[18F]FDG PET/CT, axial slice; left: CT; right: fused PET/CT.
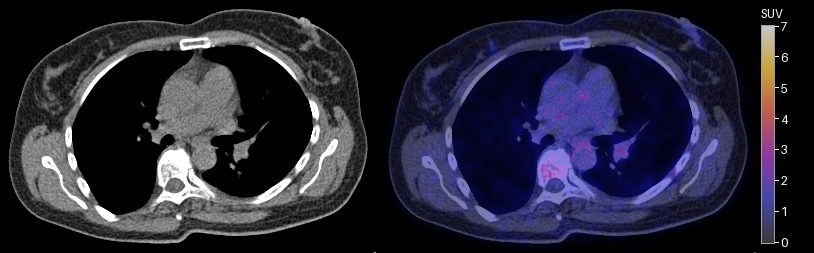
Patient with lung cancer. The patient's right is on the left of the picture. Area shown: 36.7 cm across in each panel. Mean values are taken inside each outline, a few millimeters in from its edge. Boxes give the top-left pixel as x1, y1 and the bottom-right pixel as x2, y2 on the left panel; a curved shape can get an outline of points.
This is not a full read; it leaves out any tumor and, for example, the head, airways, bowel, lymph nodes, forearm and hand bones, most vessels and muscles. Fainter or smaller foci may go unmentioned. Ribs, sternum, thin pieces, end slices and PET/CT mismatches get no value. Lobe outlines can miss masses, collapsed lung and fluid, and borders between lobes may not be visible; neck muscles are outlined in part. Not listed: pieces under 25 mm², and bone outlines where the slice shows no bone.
The slice passes through the chest.
Left lower lobe x1=203 y1=147 x2=302 y2=197: SUVmean 0.7. Right lower lobe, x1=87 y1=146 x2=163 y2=212, SUVmean 0.6. Left upper lobe x1=203 y1=46 x2=311 y2=149: SUVmean 0.5. The right upper lobe is at x1=72 y1=52 x2=191 y2=178, SUVmean 0.5. The aorta is at x1=163 y1=78 x2=197 y2=108 and x1=192 y1=144 x2=216 y2=169, SUVmean 1.4. Pulmonary artery, outline 214,69 223,70 233,86 222,111 189,134 158,131 178,116 200,108 203,101 201,82 and x1=238 y1=147 x2=248 y2=157, SUVmean 1.3. Left deep back muscles x1=184 y1=199 x2=222 y2=217: SUVmean 0.7. Right deep back muscles, x1=147 y1=203 x2=174 y2=223, SUVmean 0.8. Left scapula: x1=300 y1=140 x2=337 y2=192. The right scapula is at outline 45,156 50,157 54,162 61,174 64,187 72,195 84,202 86,208 68,195 60,183 58,174 42,163 42,158. Sternum: x1=180 y1=38 x2=209 y2=49. Vertebra, outline 169,150 177,150 188,158 186,182 203,190 208,198 189,195 180,202 166,198 150,209 152,201 163,190 179,193 186,186 179,177 170,177 163,186 160,183 158,164 161,156, SUVmean 2.0. Right ribs at x1=81 y1=61 x2=117 y2=103 and x1=66 y1=129 x2=71 y2=146 and x1=69 y1=155 x2=76 y2=169 and x1=78 y1=178 x2=89 y2=197 and x1=97 y1=207 x2=117 y2=220. Left ribs: x1=256 y1=46 x2=296 y2=80 and x1=309 y1=101 x2=317 y2=118 and x1=311 y1=127 x2=317 y2=143 and x1=295 y1=153 x2=308 y2=172 and x1=250 y1=179 x2=288 y2=203.